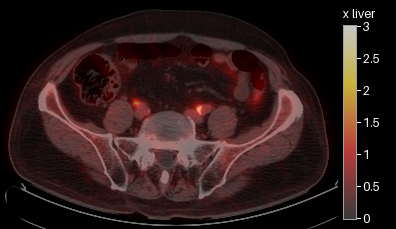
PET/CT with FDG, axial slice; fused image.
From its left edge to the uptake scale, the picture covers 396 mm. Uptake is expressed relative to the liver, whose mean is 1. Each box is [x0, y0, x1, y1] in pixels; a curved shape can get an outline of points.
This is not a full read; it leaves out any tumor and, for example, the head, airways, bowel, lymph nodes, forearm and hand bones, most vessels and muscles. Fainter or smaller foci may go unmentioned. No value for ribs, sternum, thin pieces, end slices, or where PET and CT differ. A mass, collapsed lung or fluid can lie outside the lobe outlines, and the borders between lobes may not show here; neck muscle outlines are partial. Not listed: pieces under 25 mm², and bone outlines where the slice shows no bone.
Pelvis.
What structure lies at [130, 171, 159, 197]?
Right deep back muscles, mean uptake 0.3 times the liver's.
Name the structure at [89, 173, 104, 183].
Right gluteus maximus.
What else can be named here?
Vertebra: [144, 162, 151, 167] and [163, 177, 167, 182]
Right ilium: outline 48,83 54,85 58,103 73,123 97,134 111,135 111,146 127,175 125,190 112,188 95,148 87,139 39,108 39,96; mean uptake 0.4 times the liver's
Sacrum: [114, 134, 220, 165] and [163, 171, 166, 176]; mean uptake 0.2 times the liver's
Right psoas: [105, 101, 132, 131]; mean uptake 0.4 times the liver's
Left gluteus maximus: [222, 178, 248, 193]
Right iliac artery: [136, 102, 145, 108]
Right iliopsoas: [86, 124, 102, 130]
Left iliac vein: [185, 109, 203, 124]
Left iliacus: outline 274,104 276,104 275,116 263,133 246,141 232,141 264,121
Right gluteus medius: outline 44,115 79,136 97,156 99,167 95,168 55,145 44,129; mean uptake 0.3 times the liver's
Left psoas: [207, 107, 235, 138]; mean uptake 0.3 times the liver's
Left deep back muscles: [170, 174, 194, 199]; mean uptake 0.3 times the liver's
Left ilium: outline 281,89 288,90 297,97 301,105 299,116 285,129 243,152 230,165 225,181 200,198 199,179 221,144 224,142 240,145 262,135 276,117; mean uptake 0.4 times the liver's
Left gluteus medius: outline 295,122 300,126 298,137 286,155 241,174 232,174 236,163 246,154 266,144; mean uptake 0.3 times the liver's
Right iliac vein: [134, 108, 144, 118]
Left iliac artery: [198, 105, 211, 115]